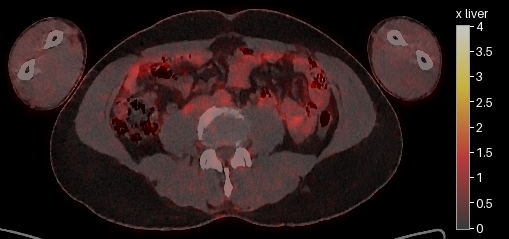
18F-FDG PET/CT, transverse slice; PET fused with CT.
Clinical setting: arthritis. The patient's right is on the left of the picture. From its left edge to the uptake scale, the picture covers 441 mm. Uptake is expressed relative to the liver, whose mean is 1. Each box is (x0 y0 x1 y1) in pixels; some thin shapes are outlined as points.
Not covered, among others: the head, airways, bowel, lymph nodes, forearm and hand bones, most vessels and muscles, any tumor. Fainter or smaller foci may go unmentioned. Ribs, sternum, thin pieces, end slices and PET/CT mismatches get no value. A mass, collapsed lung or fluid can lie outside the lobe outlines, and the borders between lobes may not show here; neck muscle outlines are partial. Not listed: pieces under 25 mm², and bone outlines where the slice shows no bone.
Abdomen.
| Structure | Location | Uptake |
|---|---|---|
| left common iliac artery | (225 96 231 101) | - |
| left deep back muscles | (235 159 292 207) | mean uptake 0.2 times the liver's |
| right deep back muscles | (158 165 221 207) | mean uptake 0.2 times the liver's |
| left psoas | (249 105 281 147) | mean uptake 0.2 times the liver's |
| right psoas | (161 108 197 151) | mean uptake 0.2 times the liver's |
| vertebrae (parts of two levels) | (202 110 213 120) and (231 139 252 166) and (200 148 215 169) and (233 156 244 167) and (206 158 221 169) and (225 170 232 195) | - |